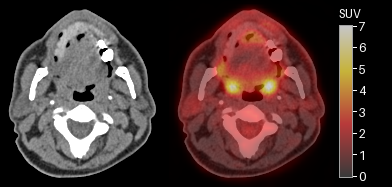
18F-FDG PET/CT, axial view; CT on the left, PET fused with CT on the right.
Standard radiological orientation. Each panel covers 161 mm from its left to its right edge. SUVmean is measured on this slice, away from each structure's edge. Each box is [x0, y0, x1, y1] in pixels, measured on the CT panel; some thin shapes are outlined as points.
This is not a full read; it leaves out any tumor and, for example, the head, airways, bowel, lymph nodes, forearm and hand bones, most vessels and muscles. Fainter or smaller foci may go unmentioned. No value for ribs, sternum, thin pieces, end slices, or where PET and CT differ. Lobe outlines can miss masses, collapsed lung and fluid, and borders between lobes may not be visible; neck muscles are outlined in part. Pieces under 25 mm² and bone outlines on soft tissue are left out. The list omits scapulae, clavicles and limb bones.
Level of the upper cervical spine.
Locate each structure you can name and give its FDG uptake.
Cervical vertebra: outline 78,106 88,107 94,117 85,121 66,118 65,125 72,136 85,138 97,122 108,127 107,131 94,136 80,157 74,155 68,139 58,131 54,117 55,109 62,107 57,114 63,118 and [103, 113, 113, 123]; SUVmean 2.4
An area of increased uptake lies at the level of the upper neck, near the midline, in front of the spine, covering [47, 61, 115, 95]; peak above SUV 7, the top of the scale. Focal uptake at the level of the upper neck, over 4 cm in front of the spine, near the midline, at [73, 31, 93, 42]: peak SUV 3.6 in this picture.